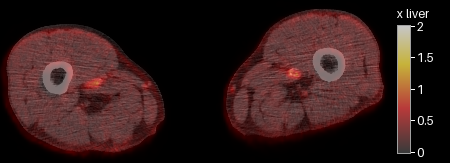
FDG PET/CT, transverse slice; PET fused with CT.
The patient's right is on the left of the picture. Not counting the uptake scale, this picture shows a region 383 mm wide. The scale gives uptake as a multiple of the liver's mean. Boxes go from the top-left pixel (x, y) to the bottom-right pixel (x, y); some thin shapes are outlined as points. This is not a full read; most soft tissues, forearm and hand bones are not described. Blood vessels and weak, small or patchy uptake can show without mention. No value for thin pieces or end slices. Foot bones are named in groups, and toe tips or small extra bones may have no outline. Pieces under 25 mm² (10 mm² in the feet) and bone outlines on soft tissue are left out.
The slice passes through the thighs.
Outlined structures:
Left femur: (312, 47) to (345, 81); mean uptake 0.1 times the liver's
Right femur: (42, 61) to (72, 94); mean uptake 0.1 times the liver's